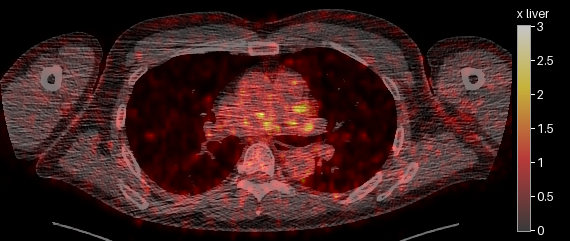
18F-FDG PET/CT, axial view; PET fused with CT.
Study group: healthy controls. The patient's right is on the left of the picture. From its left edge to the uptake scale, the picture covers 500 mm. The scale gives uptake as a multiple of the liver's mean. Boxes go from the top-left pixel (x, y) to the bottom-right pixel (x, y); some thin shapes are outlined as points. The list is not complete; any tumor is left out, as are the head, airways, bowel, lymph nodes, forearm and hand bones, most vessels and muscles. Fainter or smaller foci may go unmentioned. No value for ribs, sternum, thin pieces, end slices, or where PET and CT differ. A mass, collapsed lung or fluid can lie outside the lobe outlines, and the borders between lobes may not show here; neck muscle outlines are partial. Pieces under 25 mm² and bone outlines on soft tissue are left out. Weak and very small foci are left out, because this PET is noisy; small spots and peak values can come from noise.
Thoracic level.
| Structure | Location | Uptake |
|---|---|---|
| left lower lobe | (302, 155) to (374, 193) | mean uptake 0.4 times the liver's |
| right lower lobe | (136, 141) to (243, 194) | mean uptake 0.3 times the liver's |
| left upper lobe | (279, 48) to (395, 173) | mean uptake 0.2 times the liver's |
| right upper lobe | (126, 52) to (255, 156) | mean uptake 0.2 times the liver's |
| aorta | (236, 72) to (269, 102) and (285, 148) to (315, 179) | mean uptake 0.9 times the liver's |
| pulmonary artery | (235, 70) to (303, 132) and (323, 147) to (333, 157) | mean uptake 0.9 times the liver's |
| left deep back muscles | (264, 193) to (302, 216) | mean uptake 0.3 times the liver's |
| right deep back muscles | (217, 190) to (254, 214) | mean uptake 0.4 times the liver's |
| left humerus | (461, 67) to (484, 89) | mean uptake 0.2 times the liver's |
| right humerus | (40, 66) to (61, 90) | mean uptake 0.1 times the liver's |
| left scapula | outline (413, 162) (417, 164) (414, 175) (379, 200) (378, 196) (397, 182) | - |
| right scapula | (120, 181) to (147, 208) | - |
| sternum | (246, 41) to (278, 55) | - |
| vertebra | (241, 143) to (274, 174) and (238, 180) to (293, 200) | mean uptake 0.9 times the liver's |
| right ribs | (177, 49) to (190, 54) and (129, 67) to (146, 83) and (117, 104) to (125, 125) and (121, 146) to (139, 177) and (190, 185) to (227, 201) | - |
| left ribs | (330, 43) to (365, 63) and (383, 76) to (397, 95) and (394, 126) to (404, 151) and outline (378, 173) (380, 173) (380, 180) (370, 191) (353, 202) (345, 202) (358, 187) (376, 177) | - |